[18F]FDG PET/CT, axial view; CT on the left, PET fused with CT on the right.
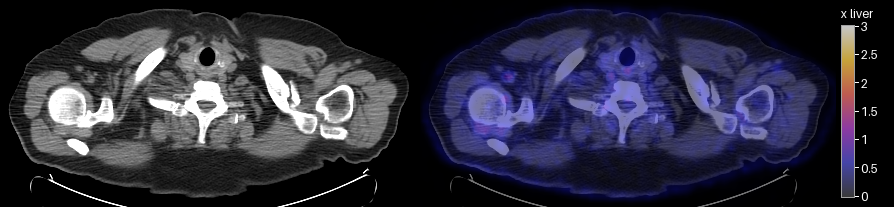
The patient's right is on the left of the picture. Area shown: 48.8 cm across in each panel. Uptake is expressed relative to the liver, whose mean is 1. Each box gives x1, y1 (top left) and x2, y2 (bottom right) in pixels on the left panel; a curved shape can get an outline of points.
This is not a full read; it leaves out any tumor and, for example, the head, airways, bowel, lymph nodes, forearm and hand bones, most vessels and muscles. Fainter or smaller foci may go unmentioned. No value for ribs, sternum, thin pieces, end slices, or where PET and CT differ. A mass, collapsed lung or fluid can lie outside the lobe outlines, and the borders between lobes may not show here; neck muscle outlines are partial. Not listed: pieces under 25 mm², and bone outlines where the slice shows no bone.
Level of the thoracic inlet.
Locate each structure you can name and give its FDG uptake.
[{"structure": "left lobe of the thyroid", "location": "x1=218 y1=56 x2=230 y2=74"}, {"structure": "right lobe of the thyroid", "location": "x1=181 y1=54 x2=192 y2=70"}, {"structure": "left paraspinal muscles", "location": "x1=209 y1=119 x2=233 y2=144"}, {"structure": "right paraspinal muscles", "location": "x1=172 y1=115 x2=196 y2=139"}, {"structure": "left clavicle", "location": "outline 266,67 274,71 286,86 287,102 294,104 297,112 316,118 312,131 302,130 295,117 275,102 264,74"}, {"structure": "right clavicle", "location": "x1=136 y1=49 x2=163 y2=81"}, {"structure": "left humerus", "location": "x1=316 y1=85 x2=353 y2=124"}, {"structure": "right humerus", "location": "x1=48 y1=87 x2=86 y2=125"}, {"structure": "left scapula", "location": "x1=320 y1=119 x2=346 y2=138 and x1=293 y1=95 x2=298 y2=103"}, {"structure": "right scapula", "location": "x1=75 y1=98 x2=114 y2=127 and x1=67 y1=139 x2=87 y2=154"}, {"structure": "vertebrae (parts of three levels)", "location": "x1=196 y1=81 x2=218 y2=89 and outline 201,87 217,89 225,102 242,103 240,106 228,107 222,114 214,117 206,127 202,142 199,140 197,116 177,96 192,93 and x1=173 y1=104 x2=186 y2=116 and x1=230 y1=114 x2=237 y2=122"}, {"structure": "right rib", "location": "x1=149 y1=98 x2=176 y2=110"}, {"structure": "left rib", "location": "x1=239 y1=114 x2=245 y2=121"}]